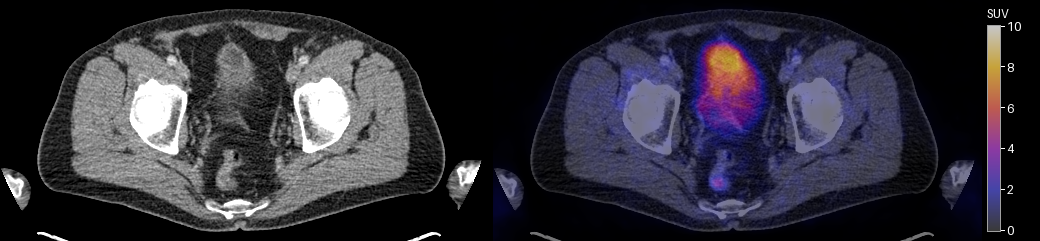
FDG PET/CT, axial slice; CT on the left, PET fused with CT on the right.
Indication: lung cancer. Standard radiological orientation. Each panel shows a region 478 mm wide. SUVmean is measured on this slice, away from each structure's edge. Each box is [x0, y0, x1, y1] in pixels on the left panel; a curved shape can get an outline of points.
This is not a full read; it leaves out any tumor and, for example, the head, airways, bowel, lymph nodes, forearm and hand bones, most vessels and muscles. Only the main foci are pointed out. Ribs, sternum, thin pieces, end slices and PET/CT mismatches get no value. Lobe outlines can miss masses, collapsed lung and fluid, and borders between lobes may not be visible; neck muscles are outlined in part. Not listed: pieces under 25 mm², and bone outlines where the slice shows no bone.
Pelvic level.
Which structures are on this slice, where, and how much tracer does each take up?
On this slice:
- Urinary bladder: [216, 43, 253, 98]; peak SUV 8.1 in this picture
- Left external iliac or femoral artery: [299, 56, 309, 65]
- Right external iliac or femoral artery: [167, 56, 175, 65]
- Left external iliac or femoral vein: [285, 63, 300, 82]
- Right external iliac or femoral vein: [175, 62, 189, 79]
- Left gluteus maximus: outline 404,136 403,169 395,175 341,187 289,212 273,210 273,203 285,188 321,163 352,156; SUVmean 0.5
- Right gluteus maximus: outline 78,137 110,153 149,160 172,171 186,183 206,213 198,215 138,187 81,172 76,164; SUVmean 0.5
- Left gluteus medius: [356, 73, 404, 149]; SUVmean 0.6
- Right gluteus medius: [73, 73, 117, 149]; SUVmean 0.7
- Left gluteus minimus: [344, 70, 372, 141]; SUVmean 0.7
- Right gluteus minimus: outline 115,79 127,121 140,142 119,130 108,109 111,83; SUVmean 0.9
- Left iliopsoas: [302, 45, 352, 79]; SUVmean 0.8
- Right iliopsoas: [125, 48, 177, 82]; SUVmean 0.8
- Left ilium and acetabulum: [293, 77, 349, 152]; SUVmean 0.7
- Right ilium and acetabulum: [131, 79, 186, 153]; SUVmean 0.6
- Sacrum: [205, 200, 267, 218]; SUVmean 0.6
- Left femur: [320, 94, 345, 120]
- Right femur: [139, 99, 160, 121]
Further areas of uptake in the abdomen or pelvis: [230, 110, 236, 116]; peak SUV 4.2 in this picture.